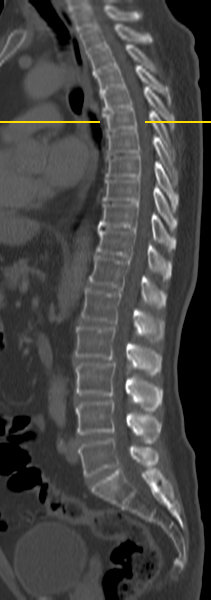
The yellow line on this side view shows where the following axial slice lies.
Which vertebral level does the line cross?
The slice is at T6.
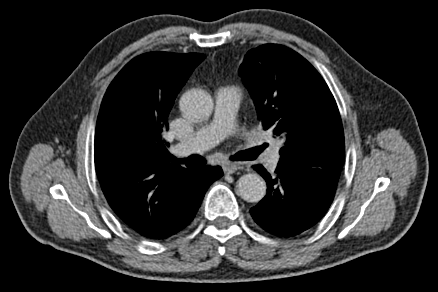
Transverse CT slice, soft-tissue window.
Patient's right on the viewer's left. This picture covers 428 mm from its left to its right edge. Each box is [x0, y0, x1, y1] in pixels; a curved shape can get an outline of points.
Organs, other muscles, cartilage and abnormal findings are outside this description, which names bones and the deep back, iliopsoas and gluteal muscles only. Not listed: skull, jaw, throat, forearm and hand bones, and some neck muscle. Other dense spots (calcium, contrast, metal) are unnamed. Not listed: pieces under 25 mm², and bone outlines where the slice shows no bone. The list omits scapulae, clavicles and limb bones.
Part of T5: [219, 247, 224, 254]. The T6 vertebra is at [205, 185, 238, 220] and [203, 225, 241, 241]. The left 4th rib is at outline 317,64 324,67 330,74 344,104 345,115 340,113 336,99. The left 5th rib is at [345, 148, 355, 183]. Left 6th rib: outline 337,201 342,201 342,204 335,221 324,234 310,241 319,229 320,222. Left 7th rib at [240, 216, 272, 243]. Right 4th rib at [85, 125, 96, 195]. Right 5th rib at [102, 211, 127, 237]. Right 6th rib at [140, 242, 164, 254]. Right 7th rib: [190, 224, 202, 237]. Sternum: [195, 33, 225, 46]. The left deep back muscles are at [228, 238, 267, 260]. Right deep back muscles at [182, 238, 216, 260].